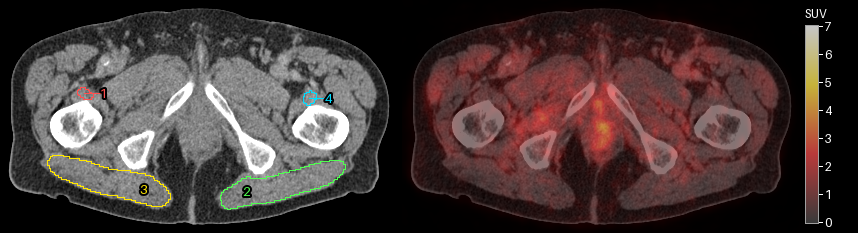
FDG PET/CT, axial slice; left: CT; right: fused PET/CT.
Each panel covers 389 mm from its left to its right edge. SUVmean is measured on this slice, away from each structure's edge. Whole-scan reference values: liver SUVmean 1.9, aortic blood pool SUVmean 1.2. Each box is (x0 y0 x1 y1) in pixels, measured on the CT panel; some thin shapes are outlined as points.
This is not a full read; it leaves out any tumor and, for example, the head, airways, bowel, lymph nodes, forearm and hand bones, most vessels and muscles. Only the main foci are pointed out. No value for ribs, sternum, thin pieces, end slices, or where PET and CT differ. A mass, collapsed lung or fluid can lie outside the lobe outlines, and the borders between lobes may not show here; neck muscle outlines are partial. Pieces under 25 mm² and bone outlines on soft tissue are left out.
Pelvis.
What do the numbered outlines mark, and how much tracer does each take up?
1: right iliopsoas
2: left gluteus maximus, SUVmean 0.6
3: right gluteus maximus, SUVmean 0.6
4: left iliopsoas
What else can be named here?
Left ischium and pubic bone: outline 206,83 210,83 225,100 240,129 273,150 273,162 265,171 255,174 249,168 231,127 206,94; SUVmean 0.9
Right ischium: (118 130 154 168); SUVmean 0.9
Right pubic bone: outline 187,83 193,84 190,94 179,108 163,120 167,103; SUVmean 1.4
Left femur: (292 105 348 149); SUVmean 0.5
Right femur: (50 100 102 148); SUVmean 0.5